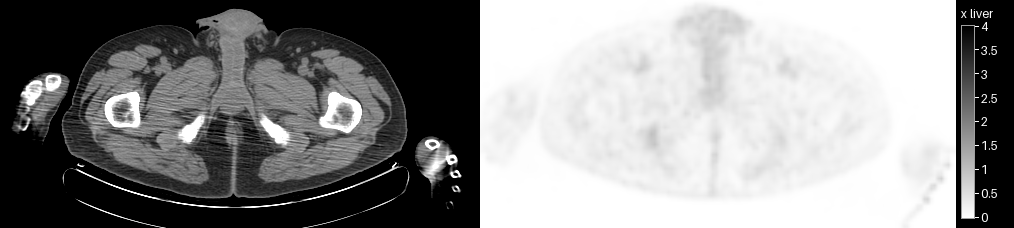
FDG PET/CT, transverse slice; CT on the left, PET in inverted gray scale on the right.
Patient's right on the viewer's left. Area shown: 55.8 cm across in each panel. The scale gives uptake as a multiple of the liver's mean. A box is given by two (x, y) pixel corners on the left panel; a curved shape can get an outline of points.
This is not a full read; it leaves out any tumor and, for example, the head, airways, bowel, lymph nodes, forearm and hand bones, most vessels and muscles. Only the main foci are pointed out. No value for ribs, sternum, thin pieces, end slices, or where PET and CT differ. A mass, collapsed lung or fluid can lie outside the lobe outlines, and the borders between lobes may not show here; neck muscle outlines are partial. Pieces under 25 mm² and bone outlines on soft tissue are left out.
Pelvis.
Left gluteus maximus, (261, 139)-(364, 181), mean uptake 0.3 times the liver's. The right gluteus maximus is at (101, 135)-(205, 181), mean uptake 0.3 times the liver's. The left ischium is at (260, 115)-(288, 144). The right ischium is at (178, 115)-(203, 142). Left femur (319, 92)-(361, 132): mean uptake 0.2 times the liver's. Right femur (104, 91)-(141, 128): mean uptake 0.2 times the liver's.